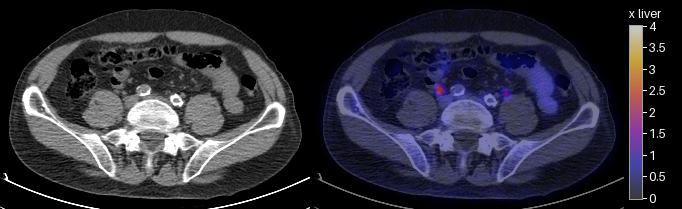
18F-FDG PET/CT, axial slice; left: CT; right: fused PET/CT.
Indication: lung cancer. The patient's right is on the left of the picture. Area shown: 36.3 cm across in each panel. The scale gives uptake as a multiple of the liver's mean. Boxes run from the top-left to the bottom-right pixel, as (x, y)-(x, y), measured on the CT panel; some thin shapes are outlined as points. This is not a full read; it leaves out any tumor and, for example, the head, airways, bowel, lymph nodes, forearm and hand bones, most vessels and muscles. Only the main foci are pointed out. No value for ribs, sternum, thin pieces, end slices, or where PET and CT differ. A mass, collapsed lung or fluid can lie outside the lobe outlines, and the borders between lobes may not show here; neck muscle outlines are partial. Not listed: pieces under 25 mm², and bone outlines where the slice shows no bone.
Pelvis.
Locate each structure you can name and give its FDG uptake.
On this slice:
Left iliac artery: (170, 95)-(183, 106)
Right common iliac artery: (137, 84)-(150, 95)
Left iliac vein: (150, 95)-(167, 101)
Right iliac vein: (124, 95)-(138, 107)
Left deep back muscles: (155, 158)-(180, 184); mean uptake 0.3 times the liver's
Right deep back muscles: (118, 153)-(144, 182); mean uptake 0.3 times the liver's
Left gluteus maximus: (203, 176)-(216, 180)
Right gluteus maximus: (82, 170)-(98, 176)
Left gluteus medius: (207, 129)-(277, 170); mean uptake 0.3 times the liver's
Right gluteus medius: (27, 116)-(93, 163); mean uptake 0.3 times the liver's
Left psoas: (185, 96)-(221, 133); mean uptake 0.2 times the liver's
Left iliacus: outline (255, 117) (257, 118) (254, 123) (240, 133) (225, 139) (214, 138)
Right psoas: (85, 92)-(121, 125); mean uptake 0.3 times the liver's
Right iliacus: (66, 123)-(89, 132)
Left ilium: outline (275, 102) (284, 111) (279, 126) (242, 137) (213, 155) (198, 174) (183, 181) (188, 162) (204, 143) (224, 142) (238, 137) (255, 124) (268, 106); mean uptake 0.5 times the liver's
Right ilium: outline (31, 86) (38, 88) (47, 108) (60, 122) (78, 133) (94, 134) (99, 138) (114, 164) (114, 176) (106, 173) (89, 149) (73, 135) (53, 122) (27, 112) (23, 94); mean uptake 0.6 times the liver's
Sacrum: (102, 128)-(138, 147) and (165, 133)-(201, 150) and (147, 126)-(157, 128); mean uptake 0.5 times the liver's
Vertebra: (128, 100)-(177, 125) and (130, 146)-(138, 150) and (164, 148)-(172, 152)
Further areas of uptake in the abdomen or pelvis: (123, 87)-(128, 91); peak uptake 2.4 times the liver's mean.